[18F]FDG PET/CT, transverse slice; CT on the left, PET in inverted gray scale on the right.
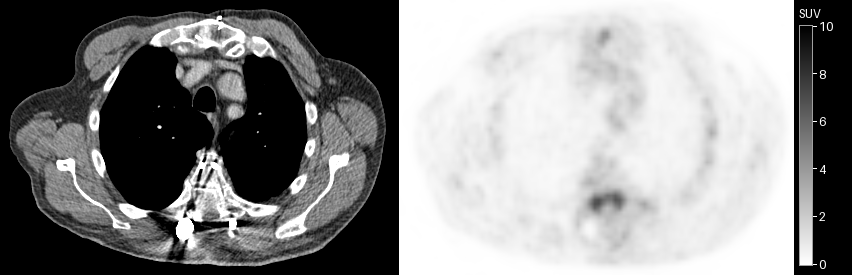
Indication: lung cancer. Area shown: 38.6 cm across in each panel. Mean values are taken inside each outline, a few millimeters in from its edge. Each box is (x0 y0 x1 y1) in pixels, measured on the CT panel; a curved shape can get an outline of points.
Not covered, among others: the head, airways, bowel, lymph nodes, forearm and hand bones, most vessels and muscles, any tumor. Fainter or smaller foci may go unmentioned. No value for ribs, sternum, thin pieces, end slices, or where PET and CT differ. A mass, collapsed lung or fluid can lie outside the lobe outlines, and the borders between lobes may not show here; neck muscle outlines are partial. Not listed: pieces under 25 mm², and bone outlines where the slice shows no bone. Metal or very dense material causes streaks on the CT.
Chest.
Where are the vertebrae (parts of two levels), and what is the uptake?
At (182 153 240 202) and outline 196,190 199,191 200,193 202,192 203,193 202,194 202,196 200,198 201,200 207,200 207,201 204,203 205,204 204,205 205,207 207,205 207,203 209,203 210,201 220,202 221,203 233,203 235,201 240,201 240,204 242,207 242,211 240,213 232,213 234,212 239,213 242,209 238,206 235,206 231,204 229,205 228,203 225,209 230,212 229,213 226,213 223,215 221,214 219,218 220,220 216,220 219,218 220,214 216,209 211,206 212,204 210,203 207,207 205,208 205,209 203,209 202,210 202,212 203,213 201,216 202,220 200,219 200,215 199,214 197,217 197,219 196,220 194,220 192,217 190,217 189,215 187,215 186,212 188,212 189,210 194,211 196,208 196,204 195,203 195,201 196,200 195,199 195,192 194,191 and (178 209 184 215); SUVmean 1.8 outside the focus.
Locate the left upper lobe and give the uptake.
At (220 57 305 198); SUVmean 0.5.
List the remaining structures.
Right scapula: outline 68,158 74,161 75,179 80,189 127,226 115,227 111,217 102,207 81,194 71,173 57,167 58,160
Left lower lobe: (239 190 254 198)
Right upper lobe: (100 48 211 209); SUVmean 0.5
Sternum: (177 18 242 47)
Left clavicle: (227 43 244 55)
Left scapula: outline 334,154 347,154 347,163 335,171 330,188 307,214 305,228 297,234 279,236 280,225 304,211 326,188 330,177 329,159; SUVmean 0.7
Left ribs: (254 37 276 56) and (306 103 316 122) and (305 140 313 156) and (289 176 305 193) and outline 226,187 248,203 276,207 270,213 252,214 235,206 226,197 224,193
Right ribs: (151 31 164 45) and (103 68 117 92) and (89 111 99 130) and (92 151 105 176) and (168 183 190 209) and (120 203 148 218)
Focal uptake at the edge of the spine, at (189 192 225 210): peak SUV 6.9 in this picture. At the edge of a vertebra, degenerative change or muscle can take up FDG; infection, inflammation or a tumor can look the same.